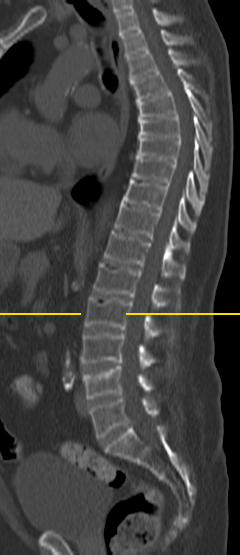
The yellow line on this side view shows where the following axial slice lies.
The line runs through the body of L2.
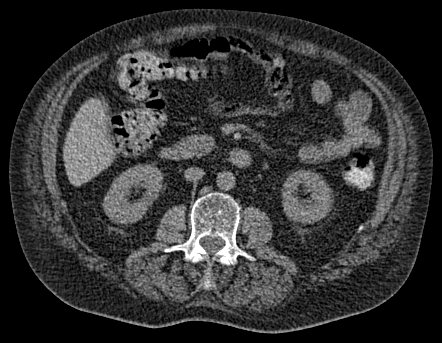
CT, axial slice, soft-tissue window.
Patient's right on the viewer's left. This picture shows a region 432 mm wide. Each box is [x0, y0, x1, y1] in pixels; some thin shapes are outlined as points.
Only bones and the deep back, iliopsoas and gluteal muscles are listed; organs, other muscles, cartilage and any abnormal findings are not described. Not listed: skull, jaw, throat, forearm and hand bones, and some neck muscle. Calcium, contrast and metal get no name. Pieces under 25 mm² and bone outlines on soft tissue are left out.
On this slice:
Part of L1: [193, 255, 201, 260] and [221, 258, 227, 263]
L2 vertebra: [165, 193, 253, 263]
Left deep back muscles: [217, 261, 286, 308]
Right deep back muscles: [128, 256, 201, 300]
Left psoas: [244, 207, 270, 246]
Right psoas: [157, 205, 184, 241]